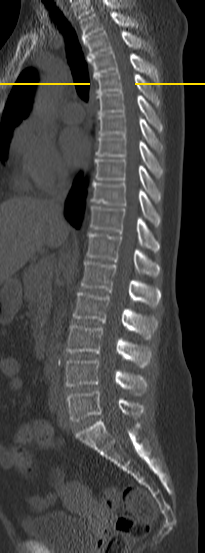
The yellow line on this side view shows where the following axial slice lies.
The line runs through the body of T5.
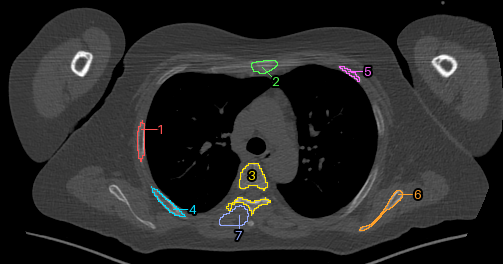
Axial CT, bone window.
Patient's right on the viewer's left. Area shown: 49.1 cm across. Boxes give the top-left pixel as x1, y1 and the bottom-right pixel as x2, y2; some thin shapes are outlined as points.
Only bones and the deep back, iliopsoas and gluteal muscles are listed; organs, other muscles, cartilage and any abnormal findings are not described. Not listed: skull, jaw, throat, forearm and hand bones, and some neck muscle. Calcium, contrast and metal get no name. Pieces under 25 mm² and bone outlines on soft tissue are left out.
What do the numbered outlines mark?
1: right 4th rib
2: sternum
3: T5 vertebra
4: right 5th rib
5: left 3rd rib
6: left scapula
7: right deep back muscles
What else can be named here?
Left 4th rib: x1=374 y1=105 x2=384 y2=131
Left 5th rib: x1=342 y1=168 x2=376 y2=216
Right 3rd rib: x1=158 y1=65 x2=185 y2=84
Left humerus: x1=431 y1=53 x2=457 y2=78
Right humerus: x1=70 y1=50 x2=92 y2=77
Right scapula: x1=109 y1=184 x2=154 y2=227
Left deep back muscles: x1=257 y1=206 x2=287 y2=228